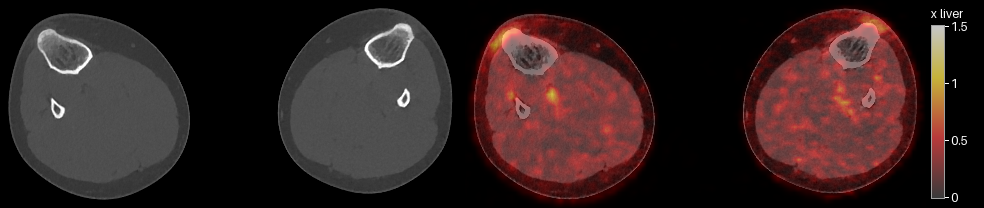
[18F]FDG PET/CT, transverse slice (bone window); left: CT; right: fused PET/CT.
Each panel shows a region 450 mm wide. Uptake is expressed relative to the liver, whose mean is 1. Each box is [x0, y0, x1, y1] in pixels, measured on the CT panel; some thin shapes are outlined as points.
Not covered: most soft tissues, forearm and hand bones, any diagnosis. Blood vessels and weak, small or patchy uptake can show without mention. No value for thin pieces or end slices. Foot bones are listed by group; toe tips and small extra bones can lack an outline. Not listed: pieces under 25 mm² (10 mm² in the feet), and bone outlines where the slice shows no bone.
The slice passes through the lower legs.
[{"structure": "left fibula", "location": "[397, 87, 411, 106]"}, {"structure": "right fibula", "location": "[50, 98, 64, 117]"}, {"structure": "left tibia", "location": "[364, 21, 414, 68]", "uptake": "mean uptake 0.1 times the liver's"}, {"structure": "right tibia", "location": "[36, 27, 92, 74]", "uptake": "mean uptake 0.1 times the liver's"}]
A focus of increased uptake lies in the right lower leg, next to the right tibia, at [26, 32, 42, 48]; peak uptake 1.0 times the liver's mean. Blood vessels and other physiologic uptake can look like this, as can disease.